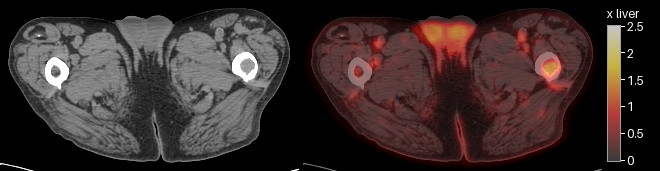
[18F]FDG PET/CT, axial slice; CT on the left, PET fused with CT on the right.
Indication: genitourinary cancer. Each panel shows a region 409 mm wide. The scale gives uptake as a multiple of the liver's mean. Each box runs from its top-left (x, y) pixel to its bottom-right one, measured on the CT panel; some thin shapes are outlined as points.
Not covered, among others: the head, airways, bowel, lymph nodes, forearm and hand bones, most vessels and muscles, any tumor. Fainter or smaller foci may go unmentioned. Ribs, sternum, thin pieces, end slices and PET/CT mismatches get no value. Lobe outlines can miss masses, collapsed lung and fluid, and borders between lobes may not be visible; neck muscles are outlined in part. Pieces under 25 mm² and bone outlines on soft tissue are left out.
Level of the upper thighs, below the pelvic bones.
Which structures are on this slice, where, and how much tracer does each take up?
[{"structure": "left gluteus maximus", "location": "(183, 91) to (255, 151)", "uptake": "mean uptake 0.2 times the liver's"}, {"structure": "right gluteus maximus", "location": "(52, 102) to (135, 150)", "uptake": "mean uptake 0.2 times the liver's"}, {"structure": "left femur", "location": "(232, 51) to (257, 81)", "uptake": "mean uptake 0.9 times the liver's"}, {"structure": "right femur", "location": "(45, 57) to (68, 88)", "uptake": "mean uptake 0.4 times the liver's"}]